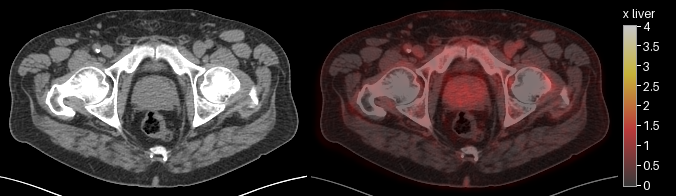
18F-FDG PET/CT, transverse slice; left: CT; right: fused PET/CT.
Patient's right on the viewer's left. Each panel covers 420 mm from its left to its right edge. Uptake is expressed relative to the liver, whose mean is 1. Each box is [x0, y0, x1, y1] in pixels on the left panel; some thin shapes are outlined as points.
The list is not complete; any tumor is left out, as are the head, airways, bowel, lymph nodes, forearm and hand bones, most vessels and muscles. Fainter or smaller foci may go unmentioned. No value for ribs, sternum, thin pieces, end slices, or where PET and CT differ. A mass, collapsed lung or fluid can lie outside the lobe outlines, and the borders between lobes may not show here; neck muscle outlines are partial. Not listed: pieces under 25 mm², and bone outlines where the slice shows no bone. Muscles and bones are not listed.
Pelvic level.
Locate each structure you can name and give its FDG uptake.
The urinary bladder is at [143, 63, 163, 70]. Left femoral artery: [205, 39, 213, 48]. Right femoral artery: [92, 43, 100, 51]. Left femoral vein, [193, 41, 205, 55], mean uptake 0.7 times the liver's. Right femoral vein [101, 45, 112, 56]: mean uptake 0.7 times the liver's.